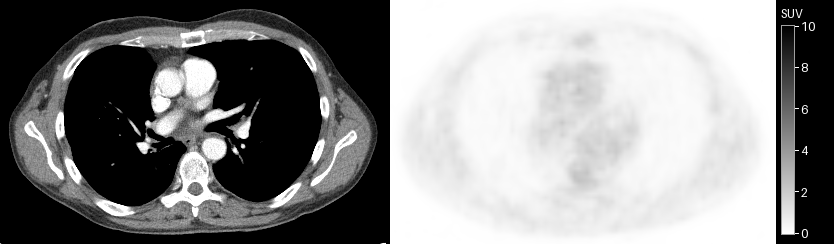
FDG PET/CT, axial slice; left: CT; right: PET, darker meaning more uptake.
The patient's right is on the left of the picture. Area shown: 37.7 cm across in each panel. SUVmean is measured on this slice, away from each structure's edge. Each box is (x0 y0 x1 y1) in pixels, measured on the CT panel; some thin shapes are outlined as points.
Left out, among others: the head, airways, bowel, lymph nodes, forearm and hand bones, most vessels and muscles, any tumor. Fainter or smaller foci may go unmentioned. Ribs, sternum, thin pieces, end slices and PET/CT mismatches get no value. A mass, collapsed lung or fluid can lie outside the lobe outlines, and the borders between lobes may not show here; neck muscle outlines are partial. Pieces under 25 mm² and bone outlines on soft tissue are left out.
Chest.
| Structure | Location | Uptake |
|---|---|---|
| left lower lobe | (214 93 321 200) | SUVmean about 0.3 |
| right lower lobe | (64 76 185 205) | SUVmean about 0.3 |
| right middle lobe | (74 55 99 82) and (141 109 153 120) | - |
| left upper lobe | (189 39 316 125) | SUVmean about 0.3 |
| right upper lobe | (92 46 153 114) | SUVmean about 0.2 |
| aorta | (155 69 180 95) and (201 138 227 160) | SUVmean about 1.6 |
| pulmonary artery | (181 60 216 97) and (157 112 179 134) and (238 124 250 137) | SUVmean about 1.6 |
| left deep back muscles | (200 203 239 219) | SUVmean about 0.8 |
| right deep back muscles | (152 203 190 220) | SUVmean about 0.8 |
| left scapula | outline 351,131 355,133 355,139 338,151 327,173 317,183 311,184 331,163 336,144 | - |
| right scapula | outline 28,122 32,122 42,135 50,151 52,162 62,174 61,178 49,165 42,143 26,132 25,125 | - |
| sternum | (180 31 206 46) | - |
| vertebrae (parts of two levels) | outline 191,153 197,153 205,161 207,188 212,193 224,195 224,202 205,199 194,205 181,199 171,206 161,202 183,188 180,164 and (192 207 197 216) | SUVmean about 1.8 |
| right ribs | (121 38 140 46) and (63 50 87 79) and (57 113 63 139) and (66 160 80 183) and (98 201 134 216) | - |
| left ribs | (249 32 264 40) and (300 49 316 71) and (320 98 328 119) and (312 140 324 163) and (269 184 299 206) | - |